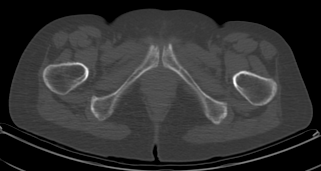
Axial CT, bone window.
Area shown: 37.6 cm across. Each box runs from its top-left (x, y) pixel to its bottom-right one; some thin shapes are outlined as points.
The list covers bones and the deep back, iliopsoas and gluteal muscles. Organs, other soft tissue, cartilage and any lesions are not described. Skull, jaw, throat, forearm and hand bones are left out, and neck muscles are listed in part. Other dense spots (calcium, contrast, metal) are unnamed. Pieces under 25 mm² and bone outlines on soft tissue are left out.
The slice passes through the pelvis.
| Structure | Location |
|---|---|
| left ischium and pubic bone | outline (167, 43) (171, 44) (178, 62) (198, 87) (208, 96) (226, 104) (226, 115) (219, 123) (213, 123) (206, 116) (203, 106) (188, 85) (163, 65) (162, 49) |
| right ischium and pubic bone | outline (151, 44) (157, 45) (159, 49) (157, 65) (141, 74) (120, 94) (109, 116) (103, 120) (97, 119) (91, 111) (91, 98) (116, 91) (142, 62) |
| left femur | (232, 70) to (276, 105) |
| right femur | (42, 61) to (88, 94) |
| left gluteus maximus | (186, 104) to (280, 143) |
| right gluteus maximus | outline (42, 90) (74, 114) (87, 120) (125, 126) (128, 129) (127, 134) (120, 138) (107, 138) (69, 128) (46, 118) (38, 108) (38, 97) |
| left iliopsoas | (225, 51) to (245, 68) |
| right iliopsoas | (77, 46) to (96, 63) |